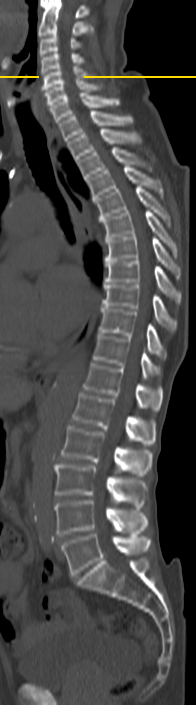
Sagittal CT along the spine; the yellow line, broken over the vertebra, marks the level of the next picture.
Level: C5.
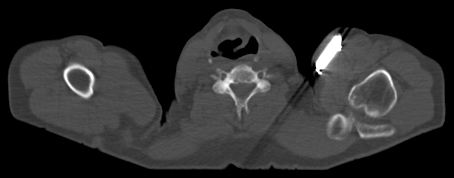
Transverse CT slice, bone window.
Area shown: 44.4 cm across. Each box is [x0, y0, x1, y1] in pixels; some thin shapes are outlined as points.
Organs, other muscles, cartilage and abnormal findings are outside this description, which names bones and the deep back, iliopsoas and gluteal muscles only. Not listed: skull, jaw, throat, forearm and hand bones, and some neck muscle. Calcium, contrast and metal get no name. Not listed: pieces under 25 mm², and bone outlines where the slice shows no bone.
| Structure | Location |
|---|---|
| C5 vertebra | outline 240,64 255,72 265,67 265,73 271,76 263,77 262,71 257,74 260,80 268,81 269,88 256,91 246,101 248,113 243,106 238,117 233,98 213,89 216,80 212,75 219,77 216,69 229,72 |
| left clavicle | [310, 32, 343, 73] and [326, 114, 352, 139] |
| left humerus | [348, 68, 397, 120] |
| right humerus | [63, 62, 95, 99] |
| left scapula | [349, 110, 394, 138] |